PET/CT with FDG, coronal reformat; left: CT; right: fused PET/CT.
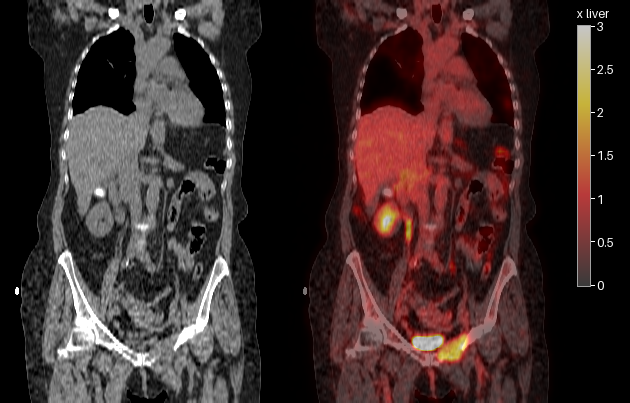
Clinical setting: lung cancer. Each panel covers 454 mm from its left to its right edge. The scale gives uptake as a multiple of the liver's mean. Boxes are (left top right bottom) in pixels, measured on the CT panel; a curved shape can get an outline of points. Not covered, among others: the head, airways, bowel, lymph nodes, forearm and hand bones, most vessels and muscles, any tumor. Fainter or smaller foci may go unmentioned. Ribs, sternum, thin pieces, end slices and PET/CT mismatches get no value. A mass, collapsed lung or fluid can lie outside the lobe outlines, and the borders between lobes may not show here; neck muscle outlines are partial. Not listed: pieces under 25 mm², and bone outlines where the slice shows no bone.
The plane lies in the middle of the trunk.
Urinary bladder, (126 337 158 349), peak above 3 times the liver's mean, the top of the scale. The gallbladder is at (99 178 111 186). The right kidney is at (86 203 113 236), mean uptake 1.7 times the liver's. Liver, (67 106 148 215), mean uptake on this slice 1.0 times the whole liver's mean. Left lower lobe at (204 112 224 124). Right lower lobe: (119 109 131 115). The right middle lobe is at (111 69 134 102), mean uptake 0.3 times the liver's. Left upper lobe (174 34 224 118) and (204 103 211 111): mean uptake 0.3 times the liver's. The right upper lobe is at (91 28 134 71), mean uptake 0.3 times the liver's. The pancreas is at (164 153 183 171), mean uptake 0.6 times the liver's. Stomach, (152 128 164 146), mean uptake 0.9 times the liver's. The left thyroid lobe is at (154 0 158 8). Right thyroid lobe: (135 0 141 8). The myocardium is at outline 178,87 185,87 186,91 194,94 200,100 203,115 199,124 193,124 192,127 183,127 182,124 173,124 165,115 165,112 169,112 170,116 173,116 174,119 179,119 180,122 190,122 197,115 197,106 193,100 189,96 184,96 183,93 176,93. Left atrium: (150 91 173 108). Right atrium (133 84 151 111): mean uptake 0.7 times the liver's. Left ventricle, (166 94 196 121), mean uptake 0.7 times the liver's. Aorta (145 37 169 68) and (146 181 159 227): mean uptake 0.8 times the liver's. Left iliac artery: (147 253 154 271). Left external iliac artery at (176 312 180 318). Right iliac artery at (122 259 128 268) and (109 294 113 305). Left common iliac vein: (137 250 147 261). The left external iliac or femoral vein is at (173 316 180 327). The right common iliac vein is at (127 244 134 258). Right external iliac vein at (107 306 112 321). Inferior vena cava, (122 172 141 240) and (130 106 150 124), mean uptake 0.9 times the liver's. The pulmonary artery is at (157 59 178 74), mean uptake 0.8 times the liver's. Left gluteus medius, (221 278 238 336), mean uptake 0.2 times the liver's. The right gluteus medius is at (43 266 64 349), mean uptake 0.3 times the liver's. Left gluteus minimus (212 291 224 340): mean uptake 0.2 times the liver's. Right gluteus minimus (57 281 73 340): mean uptake 0.3 times the liver's. Left iliopsoas outline 208,275 210,275 208,286 197,309 197,315 192,324 184,324 181,315 182,297 187,303 192,303 195,297 201,293 and (193 341 212 361): mean uptake 0.2 times the liver's. Right iliopsoas, outline 113,259 116,259 117,271 112,290 104,306 102,318 95,318 94,312 78,283 77,275 80,275 91,293 96,294 97,297 and (77 353 89 368), mean uptake 0.3 times the liver's. Left ilium, acetabulum and superior pubic ramus outline 219,256 222,256 226,262 227,274 223,274 213,287 206,324 203,327 193,327 192,336 189,337 189,340 184,340 183,343 178,344 176,349 173,349 172,344 176,340 176,334 181,334 184,328 191,328 192,325 196,324 203,297 212,277 214,262: mean uptake 0.5 times the liver's. Left pubic body at (142 353 153 365). Right ilium, acetabulum and superior pubic ramus, outline 61,253 70,253 74,277 97,321 101,322 107,331 110,331 119,344 123,344 127,350 132,350 133,353 138,353 141,365 133,365 133,362 129,358 125,358 117,349 108,349 107,346 95,343 93,334 89,330 83,330 82,327 76,324 77,312 72,287 63,266 60,265 59,256, mean uptake 0.5 times the liver's. The left clavicle is at (176 9 184 21). The right clavicle is at (109 9 118 18). Right femur, (59 328 93 358), mean uptake 0.2 times the liver's. The vertebra is at (138 225 146 227). The right ribs are at (108 25 118 33) and (92 37 97 43) and (82 50 87 58) and (75 66 79 71) and (72 81 75 86) and (69 94 73 99) and (68 109 71 118) and (64 131 68 140) and (61 150 64 158) and (65 175 67 180). Left ribs at (178 28 189 36) and (198 41 203 46) and (209 53 213 61) and (217 69 222 77) and (222 84 225 90) and (225 100 229 108) and (226 119 230 130) and (228 137 230 149) and (227 159 230 168) and (222 181 226 186).
Increased uptake in or close to the right kidney lies at (93 212 105 230); peak above 3 times the liver's mean, the top of the scale.
Further areas of uptake in the abdomen or pelvis: (152 337 177 358) and (119 222 121 236); brightest of these: peak uptake 2.8 times the liver's mean.